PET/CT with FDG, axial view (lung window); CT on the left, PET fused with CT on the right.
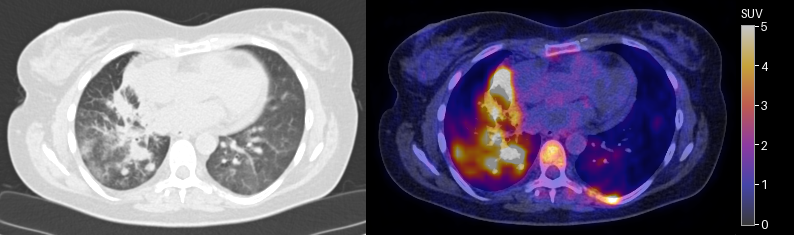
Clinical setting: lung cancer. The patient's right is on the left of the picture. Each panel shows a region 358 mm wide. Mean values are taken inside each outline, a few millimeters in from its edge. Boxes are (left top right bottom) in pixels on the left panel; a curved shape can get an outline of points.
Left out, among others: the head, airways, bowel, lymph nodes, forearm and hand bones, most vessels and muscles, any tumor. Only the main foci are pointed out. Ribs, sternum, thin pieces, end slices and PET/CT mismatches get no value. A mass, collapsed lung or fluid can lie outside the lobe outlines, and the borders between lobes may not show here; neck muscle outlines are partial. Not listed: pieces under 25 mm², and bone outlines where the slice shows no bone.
Chest.
Left lower lobe (205 110 304 194): SUVmean about 1.0. Right lower lobe, outline 152,134 167,135 169,146 154,176 146,182 129,190 113,190 99,183 87,170 84,162 97,177 116,173 128,178 136,168 144,178 152,176 159,165 157,157 160,151 159,141 and (74 114 109 153) and (135 125 143 135), SUVmean about 1.8. Right middle lobe outline 128,52 138,53 119,74 115,88 106,100 107,113 74,119 88,81 105,64: SUVmean about 0.8. Left upper lobe, (235 44 304 119), SUVmean about 0.8. Myocardium, (210 64 267 120), SUVmean about 1.0. Left atrium, (159 100 223 131), SUVmean about 1.0. Right atrium (142 64 170 102): SUVmean about 1.2. The left ventricle is at (208 77 254 109), SUVmean about 0.8. The right ventricle is at (191 54 232 80), SUVmean about 1.3. The aorta is at (173 77 204 102) and (195 132 217 154), SUVmean about 1.3. Left deep back muscles (187 189 218 208): SUVmean about 1.4. Right deep back muscles (145 189 178 208): SUVmean about 0.9. Left scapula: (311 144 322 159). The right scapula is at (43 146 67 173). Sternum: (174 41 209 55). The vertebrae (parts of two levels) are at outline 181,140 187,141 194,149 194,174 210,187 210,193 197,185 168,185 160,191 155,190 156,184 170,177 171,147 and (179 189 184 200), SUVmean about 3.5. The right ribs are at (102 46 129 62) and (79 74 90 89) and (68 106 75 120) and (68 134 75 153) and (81 169 118 200). The left ribs are at (253 38 277 49) and (296 72 306 88) and (305 110 312 129) and (295 144 304 165) and outline 276,181 280,181 280,183 274,190 257,202 235,202 219,194 220,191 222,194 224,192 231,197 250,198 266,191 and (207 184 216 190).
Increased uptake in the right lung field, in or next to the right lower lobe covers (83 66 157 175) (peak over SUV 5, where the scale ends). Focal uptake at the edge of a left rib, at (231 193 250 204): peak over SUV 5, where the scale ends. There is a focus of increased uptake in the chest, left of the midline, next to the left lower lobe and a left rib (peak SUV 3.5 in this picture), at (220 188 228 194).